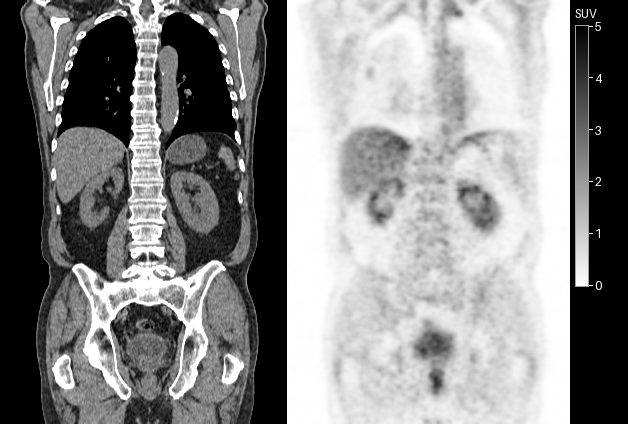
18F-FDG PET/CT, coronal reformat; left: CT; right: PET, darker meaning more uptake.
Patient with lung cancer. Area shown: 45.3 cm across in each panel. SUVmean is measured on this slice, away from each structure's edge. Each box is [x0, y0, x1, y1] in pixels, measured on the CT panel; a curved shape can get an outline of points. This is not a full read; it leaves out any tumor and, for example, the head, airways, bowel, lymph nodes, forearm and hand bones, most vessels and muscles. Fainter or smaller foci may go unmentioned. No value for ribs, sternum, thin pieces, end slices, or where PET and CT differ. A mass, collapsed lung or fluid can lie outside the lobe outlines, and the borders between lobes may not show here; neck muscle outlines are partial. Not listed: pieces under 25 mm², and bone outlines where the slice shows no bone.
The plane lies in the back part of the trunk.
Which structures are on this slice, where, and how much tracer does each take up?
Structures:
- Bladder: [127, 334, 166, 357]; SUV up to 3.9 here
- Left kidney: [170, 171, 218, 232]; mean SUV 1.9
- Right kidney: [79, 167, 123, 226]; mean SUV 2.3
- Liver: [55, 128, 123, 202]; mean SUV 2.2
- Lower lobe of the left lung: [167, 62, 235, 145]; mean SUV 0.3
- Lower lobe of the right lung: [57, 60, 134, 145]; mean SUV 0.5
- Upper lobe of the left lung: [162, 13, 225, 83]; mean SUV 0.2
- Upper lobe of the right lung: [69, 17, 134, 80]; mean SUV 0.4
- Spleen: [217, 144, 234, 170]
- Stomach with its contents: [167, 135, 205, 164]; mean SUV 1.1
- Aorta: [159, 47, 178, 132]; mean SUV 1.8
- Left gluteus maximus: [222, 401, 233, 423]; mean SUV 0.5
- Right gluteus maximus: [66, 415, 70, 423]
- Left gluteus medius: [209, 272, 243, 352]; mean SUV 0.8
- Right gluteus medius: [50, 274, 82, 355]; mean SUV 0.8
- Left gluteus minimus: outline 204,315 206,324 209,326 209,329 211,330 211,333 213,334 215,339 218,341 220,348 217,348 207,335
- Right gluteus minimus: outline 87,308 90,313 88,329 78,352 73,354 71,351 84,327 85,311
- Left psoas muscle: [165, 204, 183, 264]; mean SUV 0.7
- Right psoas muscle: [108, 204, 126, 271]; mean SUV 0.8
- Left pelvic bone: outline 210,261 219,261 225,269 220,269 209,281 201,300 200,324 206,336 205,354 195,366 197,374 191,387 188,387 180,397 174,399 169,393 169,386 179,372 181,345 186,327 179,315 187,295 188,287 186,281; mean SUV 1.0
- Right iliac bone, acetabulum and ischium: outline 81,268 89,268 93,272 95,276 94,284 98,289 104,288 104,281 107,283 105,299 113,317 108,329 114,347 115,369 119,373 121,380 130,388 127,399 121,399 116,390 106,382 102,371 90,363 88,356 84,352 85,338 92,320 92,311 87,295 73,271; mean SUV 0.9
- Sacrum: [106, 278, 187, 316]; mean SUV 1.1
- Left femur: [221, 355, 242, 385]; mean SUV 0.4
- Right femur: [52, 355, 73, 389]; mean SUV 0.4
- Left scapula: outline 220,8 237,8 237,48 244,84 244,98 240,98 239,93 242,79 238,67 234,24 226,14 220,12; mean SUV 1.3
- Right scapula: outline 52,15 57,17 68,17 70,15 72,18 59,25 56,32 55,52 50,75 53,106 51,110 48,110 43,86 48,78 54,50 54,30 51,25 and [34, 0, 48, 7]; mean SUV 0.7
- Vertebrae (parts of 17 levels): [120, 0, 140, 10] and [151, 0, 171, 8] and [131, 9, 162, 27] and [136, 28, 158, 42] and [137, 43, 156, 55] and [135, 56, 156, 70] and [132, 69, 154, 83] and [131, 84, 154, 97] and [131, 98, 155, 112] and [132, 114, 157, 127] and [130, 129, 159, 143] and [131, 144, 159, 160] and [132, 163, 162, 181] and [129, 184, 164, 202] and [129, 204, 164, 222] and [130, 225, 161, 243] and [131, 246, 162, 256] and [146, 261, 150, 264] and [122, 265, 157, 280] and [156, 265, 173, 277]; mean SUV 1.1
- Right ribs: outline 118,9 125,11 125,14 123,16 122,14 115,14 114,16 110,16 109,18 102,20 101,22 94,23 98,17 104,13 111,13 112,11 117,11 and [133, 26, 136, 33] and [76, 32, 84, 40] and [70, 47, 76, 55] and [65, 62, 72, 70] and [60, 81, 67, 89] and [57, 98, 62, 104] and [56, 114, 60, 125] and [52, 139, 56, 149] and [52, 169, 55, 179] and [57, 204, 58, 213]
- Left ribs: [173, 0, 178, 3] and [163, 9, 170, 14] and [190, 15, 202, 23] and [159, 24, 161, 29] and [209, 28, 217, 37] and [219, 45, 225, 53] and [223, 58, 228, 68] and [226, 75, 232, 83] and [230, 92, 236, 100] and [232, 109, 237, 119] and [235, 131, 239, 143] and [240, 159, 243, 170] and [238, 193, 241, 202]